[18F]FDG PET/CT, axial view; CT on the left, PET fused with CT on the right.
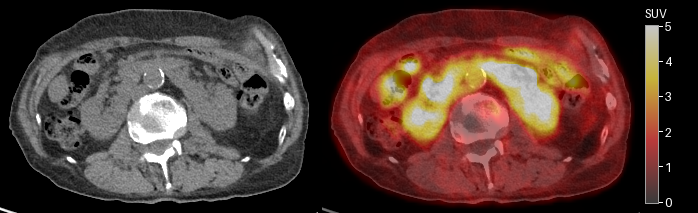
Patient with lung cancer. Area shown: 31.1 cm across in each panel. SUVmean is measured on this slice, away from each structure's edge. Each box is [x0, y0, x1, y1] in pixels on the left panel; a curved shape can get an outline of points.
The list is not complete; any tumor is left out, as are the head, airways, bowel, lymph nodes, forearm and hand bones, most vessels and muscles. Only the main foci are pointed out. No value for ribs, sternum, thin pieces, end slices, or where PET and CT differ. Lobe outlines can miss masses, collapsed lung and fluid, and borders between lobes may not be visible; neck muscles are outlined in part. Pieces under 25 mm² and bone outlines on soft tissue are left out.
Abdominal level.
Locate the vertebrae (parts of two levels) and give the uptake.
At [141, 94, 185, 125] and [129, 124, 171, 143] and [173, 142, 179, 152] and [145, 148, 173, 175]; SUVmean 1.8.
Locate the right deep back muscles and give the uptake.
At [89, 167, 162, 193]; SUVmean 1.1.
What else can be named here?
Left kidney: [201, 85, 235, 130]; above SUV 5, the top of the scale
Right psoas: [110, 129, 131, 158]; SUVmean 1.1
Aorta: [144, 68, 163, 87]; SUVmean 3.2
Left deep back muscles: [170, 152, 237, 190]; SUVmean 1.1
Left ribs: [285, 95, 293, 108] and [279, 128, 285, 142]
Inferior vena cava: [131, 85, 144, 98]
Right kidney: [81, 88, 123, 138]; SUVmean 4.5
Left psoas: [188, 110, 210, 141]; SUVmean 1.1
Increased uptake in or close to the left kidney lies at [176, 64, 227, 117]; peak above SUV 5, the top of the scale. On PET there is increased uptake at [91, 110, 105, 123] and [102, 77, 129, 99], in or next to the right kidney (brightest of these: peak above SUV 5, the top of the scale).
Further areas of uptake in the abdomen or pelvis: [162, 63, 183, 75] and [85, 63, 90, 68]; highest among them: peak above SUV 5, the top of the scale.